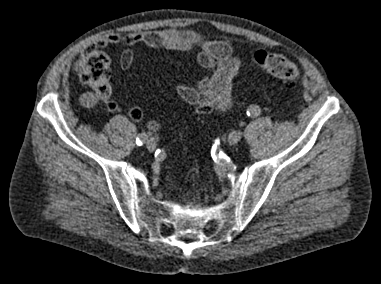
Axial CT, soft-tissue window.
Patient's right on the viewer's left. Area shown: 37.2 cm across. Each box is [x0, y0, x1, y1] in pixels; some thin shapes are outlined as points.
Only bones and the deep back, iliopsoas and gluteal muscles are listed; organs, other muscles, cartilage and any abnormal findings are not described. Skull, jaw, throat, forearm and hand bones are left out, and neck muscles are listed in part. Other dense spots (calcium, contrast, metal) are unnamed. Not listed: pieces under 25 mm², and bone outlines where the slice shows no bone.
The slice passes through the pelvis.
Left ilium at outline 329,96 338,100 337,112 321,123 311,147 278,171 266,198 241,229 238,208 245,171 253,163 275,156 291,145 318,115. The right ilium is at outline 50,91 57,93 61,113 79,140 101,156 126,163 134,193 138,227 135,232 119,213 102,166 86,153 71,147 59,136 50,120 38,112 38,103. Sacrum at outline 132,168 143,174 147,192 153,199 190,210 207,210 226,202 232,195 232,180 237,182 243,173 244,182 237,199 237,229 231,231 229,241 222,239 196,247 189,256 169,242 150,241 150,234 139,221 142,216 136,209 135,190 128,173. The right deep back muscles are at [155, 240, 178, 252]. The left gluteus maximus is at [233, 193, 348, 255]. The right gluteus maximus is at [45, 185, 138, 250]. Left gluteus medius: [275, 128, 352, 202]. Right gluteus medius: [33, 131, 107, 199]. The left gluteus minimus is at outline 335,114 340,117 340,129 328,145 311,161 288,175 282,175 285,166 312,147 322,123. The right gluteus minimus is at [45, 123, 84, 158]. Left iliopsoas at [244, 99, 321, 158]. Right iliopsoas at [65, 113, 135, 158].